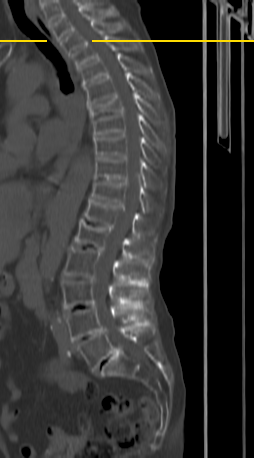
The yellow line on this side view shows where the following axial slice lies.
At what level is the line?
The line crosses the T3 vertebral body.
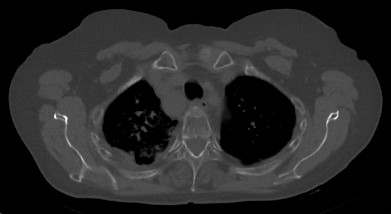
Transverse CT slice, bone window.
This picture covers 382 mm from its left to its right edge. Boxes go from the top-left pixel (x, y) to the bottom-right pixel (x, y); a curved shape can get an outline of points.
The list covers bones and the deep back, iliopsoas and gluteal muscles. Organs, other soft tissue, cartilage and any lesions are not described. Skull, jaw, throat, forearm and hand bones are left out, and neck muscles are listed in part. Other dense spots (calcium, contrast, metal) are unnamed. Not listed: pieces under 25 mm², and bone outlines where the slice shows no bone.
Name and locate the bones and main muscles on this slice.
Anatomy:
- T3 vertebra: (182, 113) to (211, 137)
- Part of T4: outline (182, 141) (195, 156) (208, 141) (221, 159) (203, 160) (194, 175) (187, 159) (168, 161)
- Sternum: (202, 49) to (212, 59)
- Left clavicle: (213, 50) to (233, 68)
- Right clavicle: (151, 51) to (177, 70)
- Left scapula: outline (335, 111) (338, 111) (338, 116) (328, 123) (324, 142) (317, 151) (297, 166) (296, 171) (299, 175) (279, 178) (279, 175) (289, 171) (318, 147) (325, 134) (326, 119) (331, 112)
- Right scapula: outline (57, 112) (67, 117) (67, 137) (70, 143) (88, 163) (105, 167) (115, 179) (116, 186) (105, 172) (99, 170) (87, 170) (80, 180) (70, 176) (80, 169) (81, 160) (65, 138) (64, 123) (54, 118)
- Left deep back muscles: (199, 161) to (227, 185)
- Right deep back muscles: (161, 161) to (190, 186)
- Right ribs: (119, 76) to (139, 93) and (93, 110) to (102, 124) and (92, 134) to (98, 146) and (170, 139) to (178, 151) and (98, 147) to (111, 160) and (126, 171) to (157, 177)
- Left ribs: (245, 66) to (268, 81) and (292, 98) to (304, 113) and (300, 120) to (305, 132) and (289, 137) to (299, 152) and (213, 138) to (219, 150) and (237, 163) to (276, 174)